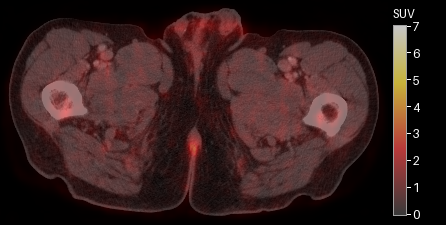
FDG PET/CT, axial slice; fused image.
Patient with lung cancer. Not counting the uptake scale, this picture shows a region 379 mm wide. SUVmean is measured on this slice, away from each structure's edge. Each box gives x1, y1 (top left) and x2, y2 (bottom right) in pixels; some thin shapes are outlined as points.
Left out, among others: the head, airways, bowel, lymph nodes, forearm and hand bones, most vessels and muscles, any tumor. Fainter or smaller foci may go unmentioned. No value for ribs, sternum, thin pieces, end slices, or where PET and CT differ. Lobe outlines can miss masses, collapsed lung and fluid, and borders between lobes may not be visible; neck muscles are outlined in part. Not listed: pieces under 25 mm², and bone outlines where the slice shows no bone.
Upper thighs.
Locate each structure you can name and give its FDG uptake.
Left gluteus maximus x1=249 y1=140 x2=328 y2=192: SUVmean 0.6. Right gluteus maximus, x1=57 y1=129 x2=137 y2=189, SUVmean 0.7. Left femur, x1=303 y1=93 x2=347 y2=136, SUVmean 1.1. The right femur is at x1=42 y1=80 x2=87 y2=119, SUVmean 1.1.